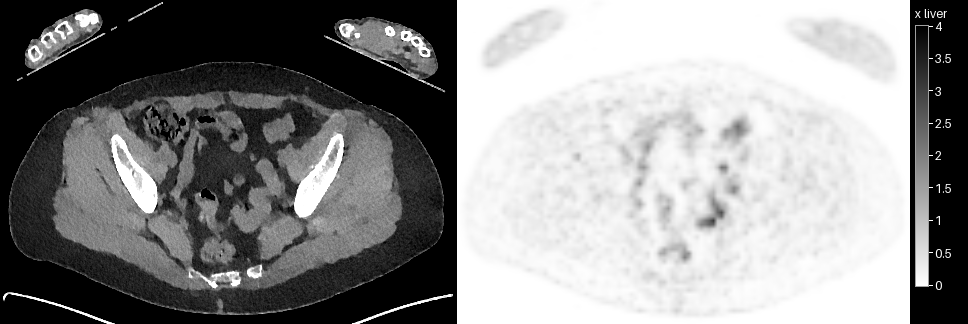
[18F]FDG PET/CT, axial view; left: CT; right: PET, darker meaning more uptake.
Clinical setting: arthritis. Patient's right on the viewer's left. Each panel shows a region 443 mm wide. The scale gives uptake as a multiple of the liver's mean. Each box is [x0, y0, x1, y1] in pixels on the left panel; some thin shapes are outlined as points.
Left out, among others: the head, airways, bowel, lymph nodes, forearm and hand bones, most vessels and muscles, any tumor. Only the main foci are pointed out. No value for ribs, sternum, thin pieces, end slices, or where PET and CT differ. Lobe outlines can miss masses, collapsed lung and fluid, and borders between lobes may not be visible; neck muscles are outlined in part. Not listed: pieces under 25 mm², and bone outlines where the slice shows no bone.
Pelvis.
| Structure | Location | Uptake |
|---|---|---|
| right external iliac artery | [161, 144, 169, 152] | - |
| left external iliac vein | [278, 150, 283, 166] | - |
| right external iliac vein | [169, 151, 177, 167] | - |
| left gluteus maximus | outline 390,201 397,205 397,216 382,238 354,252 313,264 280,283 272,283 267,278 269,268 287,251 319,236 365,224 | about 0.2 x liver |
| right gluteus maximus | outline 61,197 66,197 79,213 93,221 137,234 160,245 183,268 189,283 185,286 170,283 134,261 67,235 58,221 | about 0.2 x liver |
| left gluteus medius | [313, 131, 389, 229] | about 0.3 x liver |
| right gluteus medius | [65, 134, 138, 226] | about 0.3 x liver |
| left gluteus minimus | outline 356,131 366,133 366,138 354,169 340,190 327,200 327,191 344,160 347,139 | about 0.3 x liver |
| right gluteus minimus | outline 93,133 100,133 106,139 115,172 128,191 132,204 116,195 105,181 96,160 | about 0.2 x liver |
| left iliopsoas muscle | [281, 116, 340, 176] | about 0.3 x liver |
| right iliopsoas muscle | outline 110,116 121,119 142,141 169,154 168,166 160,176 155,178 142,169 127,144 110,129 107,124 | about 0.3 x liver |
| left iliac bone | [293, 133, 343, 218] | about 0.3 x liver |
| right iliac bone | [110, 134, 157, 213] | about 0.4 x liver |
| sacrum | [189, 268, 240, 287] and [246, 265, 261, 277] | - |
There is also increased uptake at [248, 218, 258, 225] and [259, 207, 266, 216] (brightest of these: up to 3.1 x liver), outside the named organs.